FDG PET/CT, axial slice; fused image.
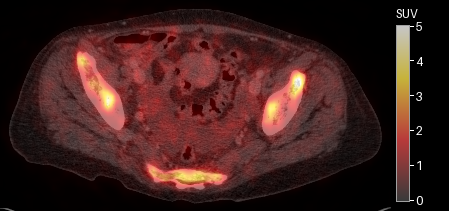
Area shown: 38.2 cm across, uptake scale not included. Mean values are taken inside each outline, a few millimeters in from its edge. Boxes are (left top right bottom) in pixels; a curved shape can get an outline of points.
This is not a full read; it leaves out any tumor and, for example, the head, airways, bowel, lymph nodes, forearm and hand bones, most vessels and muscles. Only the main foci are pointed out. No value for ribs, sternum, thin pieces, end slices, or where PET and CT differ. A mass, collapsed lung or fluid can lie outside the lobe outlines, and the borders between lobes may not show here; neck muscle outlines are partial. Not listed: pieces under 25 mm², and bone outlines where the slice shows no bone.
The slice passes through the pelvis.
Anatomy and uptake:
Left external iliac artery: (256 69 264 77)
Right external iliac artery: (128 58 136 66)
Left external iliac vein: (248 76 261 94)
Right external iliac vein: (133 67 144 83)
Left gluteus maximus: outline 337,126 338,140 332,148 246,182 234,182 240,170 271,150; SUVmean 0.5
Right gluteus maximus: outline 50,116 69,121 135,158 149,175 149,182 139,182 112,163 57,142 46,126 46,118; SUVmean 0.5
Left gluteus medius: outline 325,72 335,73 343,95 338,125 280,142 285,133 306,123 325,105 322,85; SUVmean 0.6
Right gluteus medius: outline 51,58 58,60 59,85 65,94 91,123 104,132 82,120 45,112 40,93 43,70; SUVmean 0.6
Left gluteus minimus: outline 314,72 323,73 318,100 303,122 287,131 302,105 308,81; SUVmean 0.7
Right gluteus minimus: outline 65,52 72,55 81,88 99,117 86,111 66,85 62,72; SUVmean 0.7
Left iliopsoas: (262 53 309 92); SUVmean 0.7
Right iliopsoas: outline 83,41 92,44 117,66 126,67 129,72 127,82 119,88 106,82 96,61 80,46; SUVmean 0.9
Left ilium: (263 71 305 134); SUVmean 2.3
Right ilium: (77 52 124 130); SUVmean 2.3
Sacrum: (148 166 225 188); SUVmean 2.9